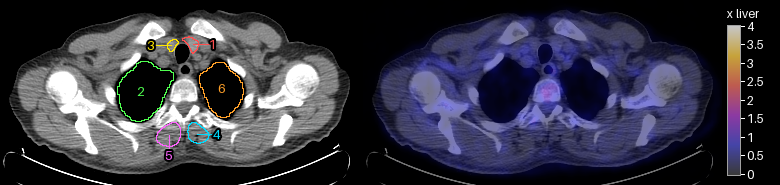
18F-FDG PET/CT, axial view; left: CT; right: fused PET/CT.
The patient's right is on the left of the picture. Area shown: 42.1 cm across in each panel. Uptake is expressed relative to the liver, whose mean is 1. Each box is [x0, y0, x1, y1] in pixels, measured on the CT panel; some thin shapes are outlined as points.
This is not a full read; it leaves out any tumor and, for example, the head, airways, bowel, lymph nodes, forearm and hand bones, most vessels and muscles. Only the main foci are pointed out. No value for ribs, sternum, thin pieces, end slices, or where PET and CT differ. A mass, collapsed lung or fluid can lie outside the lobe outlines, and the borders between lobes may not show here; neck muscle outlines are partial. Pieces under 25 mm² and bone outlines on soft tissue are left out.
The slice passes through the chest.
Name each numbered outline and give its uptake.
1: left thyroid lobe
2: right upper lobe, mean uptake 0.2 times the liver's
3: right thyroid lobe
4: left deep back muscles, mean uptake 0.3 times the liver's
5: right deep back muscles, mean uptake 0.3 times the liver's
6: left upper lobe, mean uptake 0.2 times the liver's
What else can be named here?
Left clavicle: [192, 21, 223, 40]
Right clavicle: [135, 23, 164, 44]; mean uptake 0.3 times the liver's
Left humerus: [284, 64, 317, 100]; mean uptake 0.2 times the liver's
Right humerus: [47, 71, 79, 104]; mean uptake 0.3 times the liver's
Left scapula: outline 283,85 303,102 285,108 292,123 283,142 274,144 280,112 261,107 257,97 273,95; mean uptake 0.6 times the liver's
Right scapula: outline 79,91 87,99 104,103 104,107 88,123 90,137 96,149 94,153 86,149 85,140 75,127 77,116 59,108 59,105 71,101 and [120, 131, 137, 148]; mean uptake 0.6 times the liver's
Vertebrae (parts of two levels): [170, 79, 196, 102] and [158, 106, 210, 127]; mean uptake 1.0 times the liver's
Right ribs: [122, 54, 138, 71] and [106, 87, 115, 104] and outline 166,104 167,108 156,122 138,131 130,130 121,124 121,122 146,123 153,119 156,113
Left ribs: [229, 60, 244, 76] and [244, 94, 252, 108] and [204, 111, 234, 128]